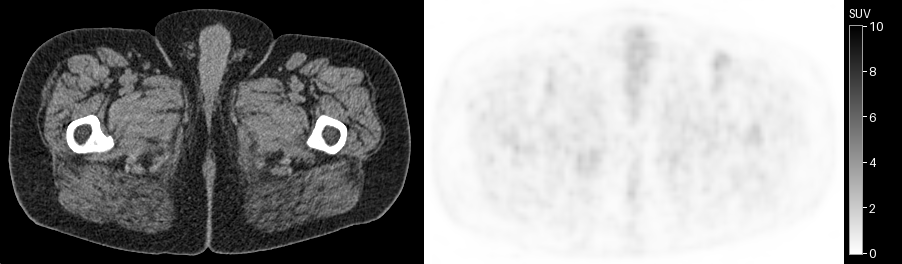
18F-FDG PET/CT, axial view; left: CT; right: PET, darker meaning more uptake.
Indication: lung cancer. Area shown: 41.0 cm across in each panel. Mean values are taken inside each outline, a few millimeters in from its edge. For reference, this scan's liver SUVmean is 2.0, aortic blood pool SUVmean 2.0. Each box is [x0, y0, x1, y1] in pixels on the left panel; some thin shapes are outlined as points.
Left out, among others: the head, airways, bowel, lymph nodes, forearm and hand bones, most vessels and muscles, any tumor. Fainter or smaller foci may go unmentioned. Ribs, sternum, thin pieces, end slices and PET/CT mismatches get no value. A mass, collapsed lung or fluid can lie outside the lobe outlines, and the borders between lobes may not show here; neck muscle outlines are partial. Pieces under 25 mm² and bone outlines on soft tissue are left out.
Level of the upper thighs, below the pelvic bones.
Left gluteus maximus [249, 165, 355, 226]: mean SUV 0.6. The right gluteus maximus is at [58, 165, 171, 229], mean SUV 0.6. Left femur, [306, 115, 346, 153], mean SUV 1.2. Right femur [66, 115, 113, 153]: mean SUV 1.1.